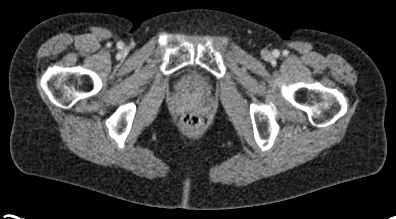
Axial CT, soft-tissue window.
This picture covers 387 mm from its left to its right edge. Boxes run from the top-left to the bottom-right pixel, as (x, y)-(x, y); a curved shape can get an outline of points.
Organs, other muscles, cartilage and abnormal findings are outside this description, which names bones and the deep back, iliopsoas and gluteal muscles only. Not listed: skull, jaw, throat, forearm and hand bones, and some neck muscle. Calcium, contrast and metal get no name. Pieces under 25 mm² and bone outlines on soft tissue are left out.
Pelvic level.
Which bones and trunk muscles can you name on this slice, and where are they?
Labeled structures:
Left ischium: (250, 103)-(279, 150)
Left pubic bone: (196, 40)-(225, 78)
Right pubic bone: (160, 34)-(194, 75)
Right ischium: (106, 103)-(135, 147)
Left femur: (281, 82)-(346, 126)
Right femur: (41, 66)-(102, 107)
Left gluteus maximus: (213, 131)-(339, 184)
Right gluteus maximus: (56, 112)-(165, 176)
Left iliopsoas: (283, 57)-(308, 76)
Right iliopsoas: (87, 51)-(109, 70)